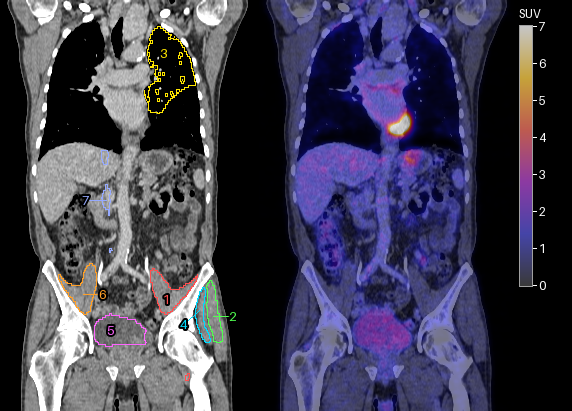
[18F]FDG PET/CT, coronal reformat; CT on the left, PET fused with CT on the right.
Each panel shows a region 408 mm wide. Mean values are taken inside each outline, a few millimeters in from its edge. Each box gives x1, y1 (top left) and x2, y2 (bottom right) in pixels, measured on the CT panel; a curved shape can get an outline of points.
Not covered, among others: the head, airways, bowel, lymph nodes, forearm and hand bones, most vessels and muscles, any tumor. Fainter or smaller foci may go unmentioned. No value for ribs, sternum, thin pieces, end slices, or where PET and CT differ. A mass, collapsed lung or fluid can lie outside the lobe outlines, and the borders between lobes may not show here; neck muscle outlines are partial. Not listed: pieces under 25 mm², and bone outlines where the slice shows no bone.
The plane lies in the middle of the trunk.
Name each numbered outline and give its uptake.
1: left iliopsoas muscle, mean SUV 0.7
2: left gluteus medius, mean SUV 0.6
3: upper lobe of the left lung, mean SUV 0.7, below the liver
4: left gluteus minimus, mean SUV 0.6
5: bladder, SUV up to 2.9 here
6: right iliopsoas muscle, mean SUV 0.7
7: IVC
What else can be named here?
Liver: x1=36 y1=143 x2=116 y2=222; mean SUV 1.7
Lower lobe of the left lung: x1=140 y1=86 x2=201 y2=149 and x1=196 y1=150 x2=203 y2=151; mean SUV 0.5, well below the liver
Lower lobe of the right lung: x1=39 y1=103 x2=121 y2=157 and x1=65 y1=111 x2=67 y2=115 and x1=67 y1=141 x2=71 y2=142; mean SUV 0.3, well below the liver
Middle lobe of the right lung: x1=47 y1=77 x2=101 y2=112 and x1=70 y1=103 x2=83 y2=106; mean SUV 0.5, well below the liver
Upper lobe of the right lung: x1=51 y1=21 x2=102 y2=80; mean SUV 0.7, below the liver
Pancreas: x1=142 y1=173 x2=156 y2=189 and x1=96 y1=199 x2=101 y2=211; mean SUV 1.4, below the liver
Spleen: x1=193 y1=167 x2=203 y2=189; mean SUV 1.4, below the liver
Stomach with its contents: x1=139 y1=150 x2=172 y2=174; mean SUV 2.2; in or next to it: SUV up to 4.2 here
Left atrium: x1=105 y1=88 x2=142 y2=127; mean SUV 1.7, similar to the liver
Aorta: x1=116 y1=145 x2=137 y2=254 and x1=124 y1=45 x2=143 y2=61; mean SUV 1.3, below the liver
Left iliac artery: outline 122,255 126,255 126,262 129,266 144,276 145,282 140,281 135,275 125,271 120,265 and x1=155 y1=308 x2=158 y2=312
Right iliac artery: outline 116,255 121,255 121,258 115,271 111,273 107,279 99,282 98,280 103,270; mean SUV 1.6, similar to the liver
Left external iliac vein: x1=154 y1=312 x2=160 y2=318
Right iliac vein: x1=92 y1=310 x2=98 y2=318
Portal or splenic vein: x1=73 y1=175 x2=97 y2=185 and x1=138 y1=180 x2=143 y2=185
Pulmonary artery: x1=101 y1=64 x2=148 y2=85; mean SUV 1.2, below the liver
Right gluteus medius: x1=28 y1=280 x2=47 y2=352; mean SUV 0.6
Right gluteus minimus: outline 48,283 52,285 55,291 60,312 58,313 55,329 49,339 39,348 51,314; mean SUV 0.6
Left iliac bone and acetabulum: outline 206,261 211,266 212,273 201,285 191,310 192,331 177,329 168,337 164,335 161,340 162,350 160,352 157,346 158,336 164,317 173,312 183,298 187,296 197,281 202,265; mean SUV 1.1
Left pubis: x1=134 y1=364 x2=144 y2=376
Right iliac bone and acetabulum: outline 47,259 51,261 56,279 67,297 88,321 92,343 91,352 89,352 89,342 85,337 72,331 71,333 61,333 57,329 62,316 61,304 58,301 52,283 42,271 42,266; mean SUV 1.1
Right pubis: x1=106 y1=366 x2=116 y2=380
Left clavicle: x1=160 y1=9 x2=168 y2=16
Right clavicle: x1=79 y1=4 x2=89 y2=12
Left femur: x1=164 y1=328 x2=212 y2=410; mean SUV 0.7
Right femur: x1=29 y1=330 x2=86 y2=410; mean SUV 0.7
Left humerus: x1=196 y1=0 x2=225 y2=25; mean SUV 0.5
Right humerus: x1=26 y1=0 x2=56 y2=16; mean SUV 0.3
Left scapula: x1=185 y1=9 x2=187 y2=12
Right scapula: x1=38 y1=17 x2=51 y2=23 and x1=64 y1=2 x2=70 y2=8
Vertebra: x1=124 y1=0 x2=128 y2=1
Right ribs: x1=83 y1=15 x2=92 y2=22 and x1=62 y1=30 x2=69 y2=37 and x1=53 y1=49 x2=55 y2=57 and x1=48 y1=68 x2=51 y2=74 and x1=44 y1=84 x2=48 y2=91 and x1=42 y1=103 x2=46 y2=112 and x1=40 y1=118 x2=44 y2=128 and x1=36 y1=137 x2=41 y2=147 and x1=32 y1=163 x2=35 y2=174 and x1=34 y1=191 x2=36 y2=200
Left ribs: x1=162 y1=23 x2=172 y2=31 and x1=181 y1=38 x2=186 y2=46 and x1=192 y1=58 x2=195 y2=65 and x1=195 y1=75 x2=198 y2=82 and x1=198 y1=92 x2=200 y2=98 and x1=199 y1=109 x2=203 y2=117 and x1=199 y1=126 x2=203 y2=136 and x1=204 y1=145 x2=207 y2=155 and x1=206 y1=169 x2=209 y2=179 and x1=206 y1=193 x2=209 y2=202